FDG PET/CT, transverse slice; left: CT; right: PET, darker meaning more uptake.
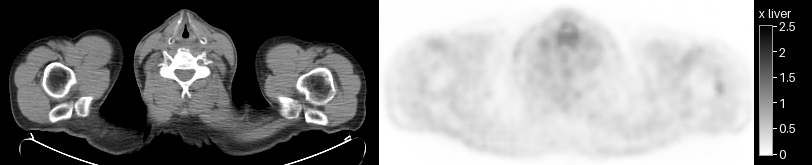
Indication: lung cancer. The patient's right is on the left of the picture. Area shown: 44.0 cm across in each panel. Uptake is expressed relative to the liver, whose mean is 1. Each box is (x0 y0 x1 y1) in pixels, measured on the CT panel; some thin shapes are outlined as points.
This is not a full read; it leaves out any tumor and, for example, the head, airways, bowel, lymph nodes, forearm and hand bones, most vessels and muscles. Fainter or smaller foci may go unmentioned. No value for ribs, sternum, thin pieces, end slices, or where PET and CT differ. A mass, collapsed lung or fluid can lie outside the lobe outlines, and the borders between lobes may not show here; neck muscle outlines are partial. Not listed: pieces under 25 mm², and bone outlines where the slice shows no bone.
Lower neck.
Anatomy and uptake:
Left deep back muscles (part): (193 93 205 106)
Right deep back muscles (part): (158 88 174 104)
Left clavicle: (279 98 299 116)
Right clavicle: (75 97 90 114)
Left humerus: (298 68 334 105); mean uptake 0.2 times the liver's
Right humerus: (43 62 75 100); mean uptake 0.3 times the liver's
Left scapula: (304 101 326 123); mean uptake 0.3 times the liver's
Right scapula: (50 99 72 120); mean uptake 0.2 times the liver's
Cervical vertebrae (parts of two levels): outline 164,52 172,58 183,52 195,58 204,53 205,58 211,62 204,63 200,58 195,62 200,71 209,72 191,82 187,89 189,95 185,93 182,96 182,86 174,78 161,74 166,69 160,64 164,62 and (199 67 208 70); mean uptake 0.6 times the liver's